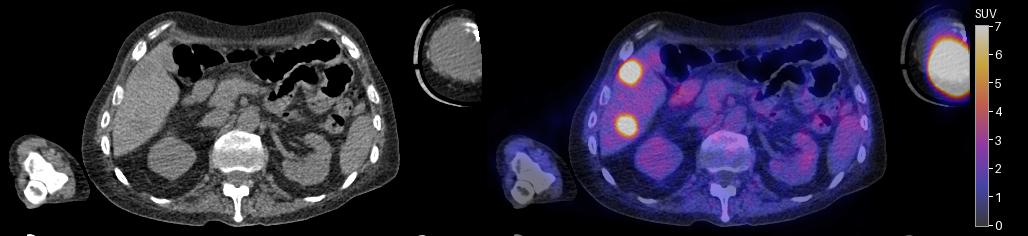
[18F]FDG PET/CT, transverse slice; left: CT; right: fused PET/CT.
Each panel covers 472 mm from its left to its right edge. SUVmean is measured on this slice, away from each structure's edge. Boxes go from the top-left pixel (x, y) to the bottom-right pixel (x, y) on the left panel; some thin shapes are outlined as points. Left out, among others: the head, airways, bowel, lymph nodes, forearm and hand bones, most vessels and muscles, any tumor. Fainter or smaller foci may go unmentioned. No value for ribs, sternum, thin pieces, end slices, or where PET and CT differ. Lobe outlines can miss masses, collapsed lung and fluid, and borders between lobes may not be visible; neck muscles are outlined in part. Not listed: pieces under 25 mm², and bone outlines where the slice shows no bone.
Abdomen.
| Structure | Location | Uptake |
|---|---|---|
| gallbladder | (162, 54) to (176, 71) | - |
| left kidney | (282, 132) to (331, 184) | SUVmean 2.1, similar to the liver |
| right kidney | (148, 131) to (196, 179) | SUVmean 2.2, similar to the liver |
| liver | (112, 43) to (178, 156) | - |
| pancreas | (209, 78) to (264, 108) | SUVmean 2.0, similar to the liver |
| spleen | (340, 115) to (371, 173) | SUVmean 2.0, similar to the liver |
| aorta | (237, 108) to (259, 130) | SUVmean 1.9, similar to the liver |
| inferior vena cava | (203, 109) to (228, 127) | SUVmean 1.8, below the liver |
| left deep back muscles | (243, 192) to (294, 217) | SUVmean 1.4 |
| right deep back muscles | (183, 192) to (231, 214) | SUVmean 1.4 |
| left humerus | (454, 24) to (478, 62) | - |
| right humerus | (23, 152) to (66, 192) | SUVmean 0.4 |
| vertebrae (parts of two levels) | (214, 131) to (261, 150) and (223, 185) to (248, 220) | SUVmean 1.9 |
| right ribs | (112, 86) to (122, 103) and (102, 111) to (108, 127) and (102, 137) to (108, 153) and (115, 168) to (127, 184) and (151, 197) to (167, 202) | - |
| left ribs | (368, 84) to (378, 102) and (374, 115) to (379, 128) and (371, 146) to (378, 160) and (343, 172) to (356, 187) and (305, 195) to (324, 200) | - |
There is a focus of increased uptake in the liver (peak above SUV 7, the top of the scale), at (131, 59) to (155, 85). An area of increased uptake lies in the left arm or shoulder, covering (440, 37) to (482, 97); peak above SUV 7, the top of the scale. There is a focus of increased uptake over the liver (peak above SUV 7, the top of the scale), at (128, 114) to (150, 136).